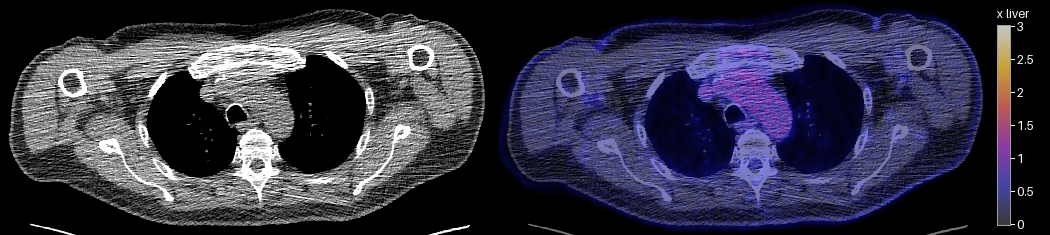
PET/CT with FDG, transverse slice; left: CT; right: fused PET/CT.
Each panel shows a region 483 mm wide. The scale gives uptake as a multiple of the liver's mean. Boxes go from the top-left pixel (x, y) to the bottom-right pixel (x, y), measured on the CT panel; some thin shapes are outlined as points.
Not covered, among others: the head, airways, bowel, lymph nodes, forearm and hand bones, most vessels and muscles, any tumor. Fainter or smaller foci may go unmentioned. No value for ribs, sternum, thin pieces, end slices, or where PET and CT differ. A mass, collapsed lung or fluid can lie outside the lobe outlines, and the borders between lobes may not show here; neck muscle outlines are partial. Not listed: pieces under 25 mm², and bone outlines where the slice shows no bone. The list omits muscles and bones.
The slice passes through the chest.
On this slice:
Left upper lobe: (278, 58) to (363, 171); mean uptake 0.2 times the liver's
Right upper lobe: (147, 75) to (237, 176); mean uptake 0.2 times the liver's
Aorta: (239, 86) to (289, 134); mean uptake 0.8 times the liver's